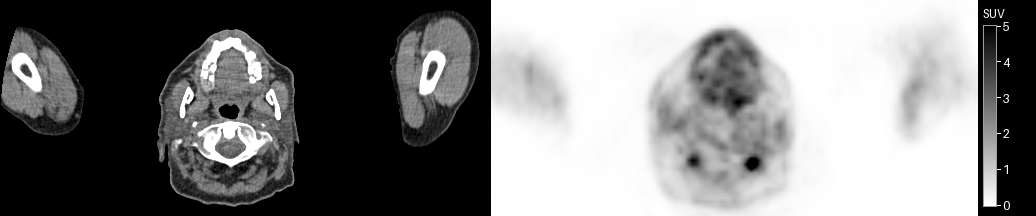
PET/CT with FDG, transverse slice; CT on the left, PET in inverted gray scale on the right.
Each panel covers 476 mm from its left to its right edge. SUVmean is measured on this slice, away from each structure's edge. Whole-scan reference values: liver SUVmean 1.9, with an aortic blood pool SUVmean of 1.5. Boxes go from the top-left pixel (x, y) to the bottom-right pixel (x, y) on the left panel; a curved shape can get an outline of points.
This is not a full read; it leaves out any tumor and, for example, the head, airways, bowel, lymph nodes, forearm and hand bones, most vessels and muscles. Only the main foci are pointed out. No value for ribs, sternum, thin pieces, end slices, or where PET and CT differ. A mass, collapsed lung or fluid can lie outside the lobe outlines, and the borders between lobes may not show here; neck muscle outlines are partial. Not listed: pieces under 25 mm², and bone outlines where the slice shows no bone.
Level of the upper cervical spine.
Structures:
Left humerus: (420, 49) to (445, 93); SUVmean about 1.3
Right humerus: (11, 52) to (40, 90); SUVmean about 1.0
Cervical vertebrae (parts of two levels): (194, 121) to (271, 165) and (223, 126) to (234, 137); SUVmean about 2.1
There is a focus of increased uptake at the level of the upper neck, left of the midline, next to the spine (peak over SUV 5, where the scale ends), at (251, 141) to (274, 172). An area of increased uptake lies at the level of the upper neck, over 4 cm in front of the spine, near the midline, covering (200, 32) to (267, 117); peak over SUV 5, where the scale ends. There is a focus of increased uptake at the level of the upper neck, right of the midline, next to the spine (peak over SUV 5, where the scale ends), at (195, 153) to (211, 169). A focus of increased uptake lies at the level of the upper neck, far right of the midline, at (181, 119) to (194, 129); peak SUV 2.9 in this picture.